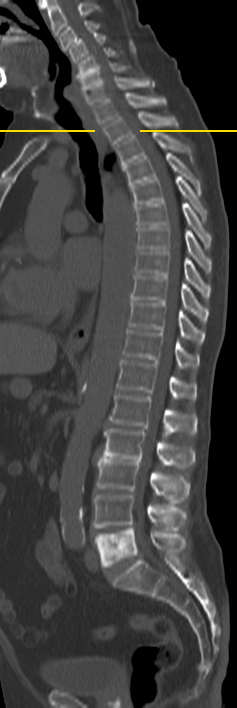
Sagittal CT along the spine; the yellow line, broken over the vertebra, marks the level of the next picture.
The slice is at T2.
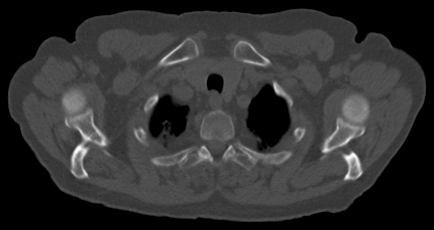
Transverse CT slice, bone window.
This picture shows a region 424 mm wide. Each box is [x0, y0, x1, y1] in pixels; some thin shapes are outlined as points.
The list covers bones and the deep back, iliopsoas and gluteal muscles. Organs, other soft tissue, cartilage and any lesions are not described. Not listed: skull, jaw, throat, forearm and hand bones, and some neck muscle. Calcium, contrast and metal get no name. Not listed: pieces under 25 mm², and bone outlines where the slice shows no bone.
On this slice:
T2 vertebra: [199, 111, 234, 139]
Part of T3: [179, 146, 212, 168] and [222, 145, 254, 168]
Left 1st rib: [273, 81, 292, 105]
Left 2nd rib: [293, 127, 305, 141]
Left 3rd rib: outline 236,141 259,154 277,154 285,151 291,155 278,164 262,162 261,159 254,161 236,147
Right 1st rib: [144, 94, 157, 111]
Right 2nd rib: [133, 128, 146, 144]
Right 3rd rib: [151, 147, 194, 165]
Left clavicle: [233, 40, 271, 67]
Right clavicle: [156, 38, 198, 68]
Left humerus: [339, 93, 370, 124]
Right humerus: [61, 88, 89, 114]
Left scapula: [321, 115, 365, 180]
Right scapula: [64, 108, 108, 178]
Left deep back muscles: [222, 163, 254, 190]
Right deep back muscles: [176, 163, 212, 192]